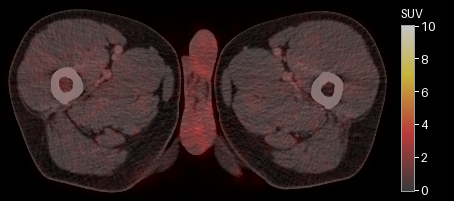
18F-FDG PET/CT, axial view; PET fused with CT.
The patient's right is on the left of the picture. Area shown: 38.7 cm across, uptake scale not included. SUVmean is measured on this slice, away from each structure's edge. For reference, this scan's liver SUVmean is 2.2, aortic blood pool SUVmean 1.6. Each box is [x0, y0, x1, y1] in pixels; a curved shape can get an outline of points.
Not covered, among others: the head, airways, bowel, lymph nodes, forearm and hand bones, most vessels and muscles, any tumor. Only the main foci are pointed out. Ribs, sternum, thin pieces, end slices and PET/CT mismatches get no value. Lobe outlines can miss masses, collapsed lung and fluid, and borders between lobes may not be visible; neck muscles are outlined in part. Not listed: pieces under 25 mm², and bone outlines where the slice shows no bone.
Level of the upper thighs, below the pelvic bones.
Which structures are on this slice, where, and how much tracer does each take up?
The left gluteus maximus is at [283, 124, 342, 168], SUVmean 0.5. Right gluteus maximus [49, 119, 120, 171]: SUVmean 0.5. The left femur is at [311, 72, 342, 108], SUVmean 0.7. Right femur [51, 67, 82, 103]: SUVmean 0.9.